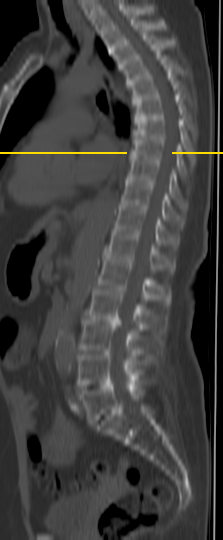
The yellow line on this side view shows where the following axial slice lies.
Level: T8.
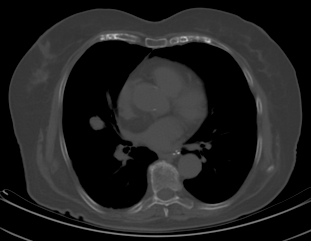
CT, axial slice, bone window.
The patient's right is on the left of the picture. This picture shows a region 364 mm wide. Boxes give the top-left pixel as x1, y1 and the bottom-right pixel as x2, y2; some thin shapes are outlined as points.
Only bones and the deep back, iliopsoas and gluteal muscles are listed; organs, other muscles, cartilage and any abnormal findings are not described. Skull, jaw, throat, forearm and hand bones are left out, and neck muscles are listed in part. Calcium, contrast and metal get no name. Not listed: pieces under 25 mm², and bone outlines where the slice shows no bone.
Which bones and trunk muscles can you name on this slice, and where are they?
Part of T7: x1=164 y1=208 x2=167 y2=215. T8 vertebra at x1=143 y1=162 x2=192 y2=209. Left 4th rib: x1=205 y1=38 x2=230 y2=52. The left 5th rib is at x1=244 y1=69 x2=252 y2=85. Left 6th rib: x1=257 y1=97 x2=261 y2=115. Left 7th rib: x1=255 y1=137 x2=261 y2=164. Left 8th rib at x1=199 y1=201 x2=229 y2=209. Right 4th rib at x1=95 y1=35 x2=106 y2=40. Right 5th rib at x1=58 y1=77 x2=65 y2=104. Right 6th rib at x1=60 y1=136 x2=69 y2=165. Right 7th rib at x1=80 y1=191 x2=103 y2=212. Right 8th rib: x1=130 y1=199 x2=147 y2=212. Sternum: x1=145 y1=38 x2=168 y2=47. Left deep back muscles: x1=170 y1=205 x2=198 y2=217. Right deep back muscles: x1=138 y1=206 x2=161 y2=218.